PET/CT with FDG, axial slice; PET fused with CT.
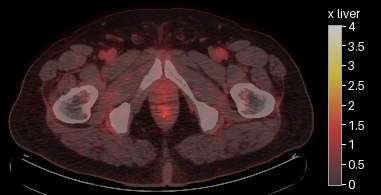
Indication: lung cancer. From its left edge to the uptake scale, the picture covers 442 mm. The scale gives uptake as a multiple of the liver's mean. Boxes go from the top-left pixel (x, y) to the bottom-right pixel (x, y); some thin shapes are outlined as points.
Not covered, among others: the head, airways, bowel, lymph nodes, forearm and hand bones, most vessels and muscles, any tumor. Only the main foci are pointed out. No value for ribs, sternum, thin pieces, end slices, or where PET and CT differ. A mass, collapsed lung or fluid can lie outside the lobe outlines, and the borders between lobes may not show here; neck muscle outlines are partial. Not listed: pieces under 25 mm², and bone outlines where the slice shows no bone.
Pelvis.
[{"structure": "right femoral artery", "location": "(99, 52) to (104, 57)"}, {"structure": "left gluteus maximus", "location": "(180, 120) to (278, 162)", "uptake": "about 0.3 x liver"}, {"structure": "right gluteus maximus", "location": "(53, 124) to (152, 164)", "uptake": "about 0.3 x liver"}, {"structure": "left iliopsoas muscle", "location": "(228, 65) to (244, 81)", "uptake": "about 0.3 x liver"}, {"structure": "right iliopsoas muscle", "location": "(80, 65) to (98, 81)", "uptake": "about 0.3 x liver"}, {"structure": "left ischium and pubis", "location": "outline (167, 59) (184, 80) (193, 97) (217, 112) (216, 121) (211, 128) (203, 129) (197, 106) (165, 75) (164, 67)", "uptake": "about 0.3 x liver"}, {"structure": "right ischium", "location": "(110, 103) to (129, 132)", "uptake": "about 0.3 x liver"}, {"structure": "right pubis", "location": "(140, 59) to (161, 89)", "uptake": "about 0.4 x liver"}, {"structure": "left femur", "location": "(230, 83) to (274, 117)", "uptake": "about 0.3 x liver"}, {"structure": "right femur", "location": "(53, 85) to (98, 123)", "uptake": "about 0.3 x liver"}]